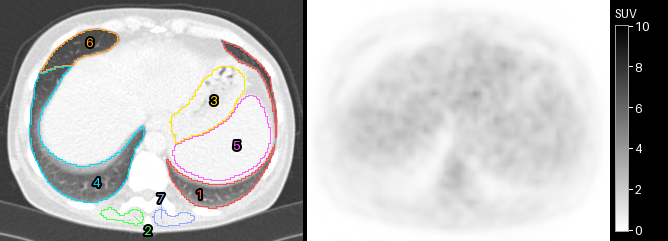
FDG PET/CT, transverse slice (lung window); left: CT; right: PET, darker meaning more uptake.
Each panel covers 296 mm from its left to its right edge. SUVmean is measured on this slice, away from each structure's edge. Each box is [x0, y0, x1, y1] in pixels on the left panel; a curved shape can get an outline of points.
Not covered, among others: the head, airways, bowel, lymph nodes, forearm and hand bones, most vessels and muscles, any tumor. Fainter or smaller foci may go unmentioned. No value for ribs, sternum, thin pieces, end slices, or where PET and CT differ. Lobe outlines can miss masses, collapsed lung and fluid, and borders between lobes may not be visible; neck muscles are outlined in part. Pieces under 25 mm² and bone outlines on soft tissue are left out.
Lower chest and upper abdomen.
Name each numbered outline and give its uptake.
1: left lower lobe, SUVmean 0.6, well below the liver
2: right deep back muscles, SUVmean 0.9
3: stomach, SUVmean 1.6, below the liver
4: right lower lobe, SUVmean 0.6, well below the liver
5: spleen, SUVmean 1.8, similar to the liver
6: right middle lobe, SUVmean 0.3, well below the liver
7: left deep back muscles, SUVmean 0.9
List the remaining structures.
Liver: [43, 46, 205, 162]; SUVmean 1.9
Aorta: [144, 132, 167, 152]; SUVmean 1.4, below the liver
Inferior vena cava: [128, 106, 145, 125]
Sternum: [154, 27, 161, 31]
Vertebrae (parts of two levels): [131, 153, 165, 191] and [120, 198, 174, 215] and [146, 216, 150, 225]; SUVmean 2.1
Right ribs: [52, 32, 74, 48] and [29, 72, 37, 88] and [24, 107, 28, 126] and [27, 152, 40, 175] and [71, 203, 94, 208]
Left ribs: [231, 35, 242, 45] and [263, 63, 273, 77] and [277, 104, 282, 122] and [263, 152, 276, 179] and [194, 207, 217, 214]